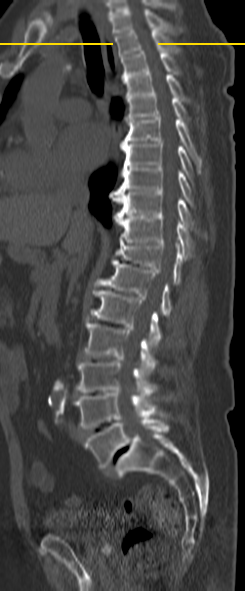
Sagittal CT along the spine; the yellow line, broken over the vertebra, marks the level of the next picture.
The line runs through the body of T2.
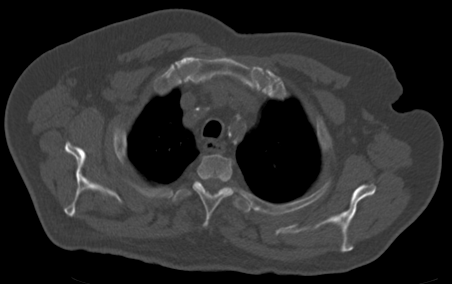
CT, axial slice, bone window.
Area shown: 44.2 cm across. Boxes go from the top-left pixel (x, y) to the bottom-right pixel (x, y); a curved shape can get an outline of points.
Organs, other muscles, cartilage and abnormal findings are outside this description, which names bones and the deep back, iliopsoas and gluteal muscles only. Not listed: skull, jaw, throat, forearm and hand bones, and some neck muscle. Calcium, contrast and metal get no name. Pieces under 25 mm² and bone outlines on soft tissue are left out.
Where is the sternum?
At (200, 58) to (252, 85).
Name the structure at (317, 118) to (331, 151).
Left 2nd rib.
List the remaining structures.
Left 3rd rib: outline (326, 183) (320, 196) (307, 205) (276, 214) (255, 210) (240, 192) (277, 206) (310, 197)
T2 vertebra: (197, 154) to (231, 180) and outline (194, 184) (203, 187) (203, 190) (211, 195) (220, 191) (231, 189) (233, 191) (217, 203) (208, 217) (207, 225) (204, 225) (206, 207) (200, 195) (192, 188)
Right scapula: outline (67, 142) (84, 150) (83, 173) (113, 190) (120, 201) (109, 195) (103, 198) (97, 189) (84, 189) (76, 198) (74, 213) (65, 212) (75, 195) (77, 168) (75, 158) (65, 150)
Right 2nd rib: (114, 129) to (125, 162)
Right 1st rib: outline (183, 58) (187, 60) (174, 72) (175, 80) (165, 92) (158, 93) (157, 90) (164, 76) (164, 70) (170, 69) (172, 64)
Right deep back muscles: (171, 197) to (203, 223)
Left 1st rib: (277, 78) to (287, 97)
Left scapula: outline (370, 182) (374, 183) (375, 191) (358, 202) (348, 230) (351, 249) (342, 250) (343, 233) (333, 222) (305, 232) (278, 234) (280, 227) (295, 223) (297, 228) (308, 224) (312, 227) (346, 209) (353, 191)
Left deep back muscles: (215, 203) to (245, 231)
Part of T3: (234, 198) to (250, 211) and (174, 189) to (190, 200) and (221, 187) to (230, 190)
Right 3rd rib: (138, 187) to (171, 196)